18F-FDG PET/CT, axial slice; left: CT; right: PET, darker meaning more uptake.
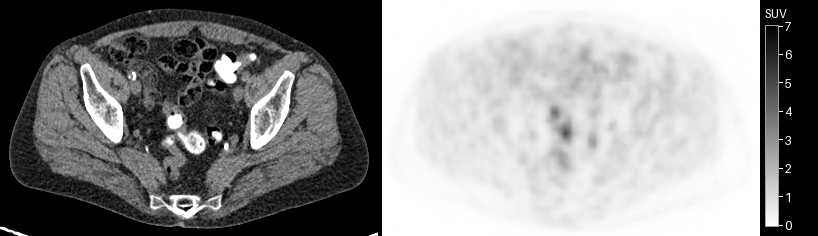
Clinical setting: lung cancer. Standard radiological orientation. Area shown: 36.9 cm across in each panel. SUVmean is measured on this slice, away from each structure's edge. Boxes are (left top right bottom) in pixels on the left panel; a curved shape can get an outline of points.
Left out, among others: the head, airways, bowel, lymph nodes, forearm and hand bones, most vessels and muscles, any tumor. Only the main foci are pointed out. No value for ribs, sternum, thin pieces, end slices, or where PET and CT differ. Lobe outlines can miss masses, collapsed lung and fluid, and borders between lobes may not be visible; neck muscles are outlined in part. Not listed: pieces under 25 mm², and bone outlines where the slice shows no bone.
Pelvis.
On this slice:
Left external iliac artery: (241 71 249 81)
Right external iliac artery: (127 71 135 78)
Left external iliac vein: (233 85 243 99)
Right external iliac vein: (130 79 140 93)
Left gluteus maximus: (225 153 328 209); SUVmean about 0.6
Right gluteus maximus: outline 39,145 63,148 123,171 134,179 146,204 133,206 106,187 53,169 42,158; SUVmean about 0.6
Left gluteus medius: (268 80 335 156); SUVmean about 0.7
Right gluteus medius: (36 73 86 147) and (96 150 106 155); SUVmean about 0.7
Left gluteus minimus: outline 301,76 311,79 306,110 288,135 273,141 292,113 296,85; SUVmean about 0.9
Right gluteus minimus: outline 64,67 74,71 81,106 94,120 101,136 85,129 68,109 61,87; SUVmean about 0.8
Left iliopsoas: (244 54 298 103); SUVmean about 0.9
Right iliopsoas: (76 51 126 99); SUVmean about 1.0
Left ilium: (250 71 294 149); SUVmean about 1.1
Right ilium: (81 64 121 141); SUVmean about 0.9
Sacrum: (150 196 220 216); SUVmean about 0.5